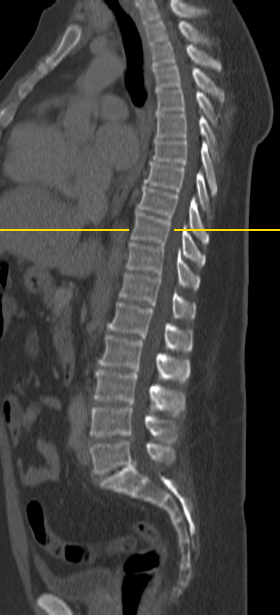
Sagittal CT along the spine; the yellow line, broken over the vertebra, marks the level of the next picture.
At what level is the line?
The slice is at T10.
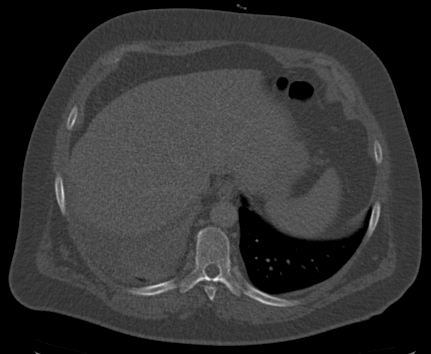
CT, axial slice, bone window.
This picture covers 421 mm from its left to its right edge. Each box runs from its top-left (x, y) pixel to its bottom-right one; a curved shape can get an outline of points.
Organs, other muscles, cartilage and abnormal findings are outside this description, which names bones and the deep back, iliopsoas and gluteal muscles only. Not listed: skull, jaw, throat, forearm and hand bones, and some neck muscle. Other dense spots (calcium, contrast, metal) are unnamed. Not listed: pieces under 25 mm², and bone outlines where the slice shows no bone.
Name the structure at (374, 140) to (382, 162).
Left 8th rib.
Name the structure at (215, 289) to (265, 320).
Left deep back muscles.
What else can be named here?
Left 9th rib: (369, 201) to (379, 234)
T10 vertebra: (179, 228) to (240, 294)
Part of T9: (204, 286) to (215, 299)
Right 8th rib: (67, 106) to (77, 126)
Left 10th rib: outline (233, 267) (237, 268) (243, 281) (258, 291) (283, 300) (297, 300) (299, 303) (270, 305) (247, 295) (234, 275)
Right deep back muscles: (140, 289) to (203, 313)
Right 9th rib: (55, 174) to (63, 211)
Right 10th rib: (127, 279) to (181, 294)